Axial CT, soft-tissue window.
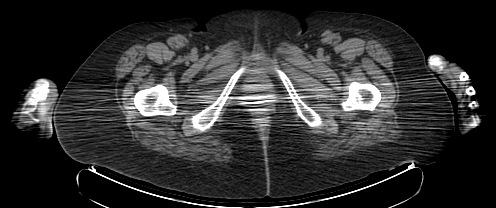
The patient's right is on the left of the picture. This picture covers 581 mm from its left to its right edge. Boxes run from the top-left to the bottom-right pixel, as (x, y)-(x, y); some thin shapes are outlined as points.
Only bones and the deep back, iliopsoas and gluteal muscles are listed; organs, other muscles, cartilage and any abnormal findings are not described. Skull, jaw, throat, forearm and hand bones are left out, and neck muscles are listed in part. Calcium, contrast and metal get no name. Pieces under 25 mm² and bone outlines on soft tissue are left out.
Pelvic level.
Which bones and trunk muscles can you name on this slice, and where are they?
The left inferior pubic (ischiopubic) ramus and ischium are at outline (276, 69) (286, 76) (301, 101) (318, 115) (321, 123) (319, 126) (310, 126) (298, 114). Right inferior pubic (ischiopubic) ramus and ischium at outline (241, 68) (244, 69) (212, 124) (202, 131) (195, 129) (192, 118) (216, 101) (231, 77). Left femur at (342, 82)-(381, 110). The right femur is at (133, 85)-(175, 115). Left gluteus maximus at (317, 117)-(394, 156). Right gluteus maximus: (134, 122)-(228, 161). The right iliopsoas is at (165, 74)-(172, 85).